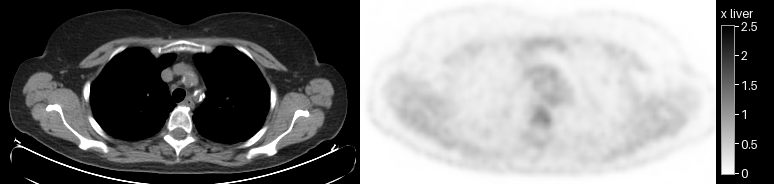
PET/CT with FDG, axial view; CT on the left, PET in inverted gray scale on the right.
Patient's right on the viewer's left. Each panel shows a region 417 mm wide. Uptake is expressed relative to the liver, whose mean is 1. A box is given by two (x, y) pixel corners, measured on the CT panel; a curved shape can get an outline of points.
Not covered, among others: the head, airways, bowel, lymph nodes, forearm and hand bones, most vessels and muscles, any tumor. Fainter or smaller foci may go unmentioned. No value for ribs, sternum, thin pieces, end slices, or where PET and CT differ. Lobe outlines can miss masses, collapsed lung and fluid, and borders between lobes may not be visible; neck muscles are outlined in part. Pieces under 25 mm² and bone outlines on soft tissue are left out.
Chest.
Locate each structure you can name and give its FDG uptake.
[{"structure": "left upper lobe", "location": "(193, 48)-(269, 143)", "uptake": "mean uptake 0.2 times the liver's"}, {"structure": "right upper lobe", "location": "(90, 49)-(174, 140)", "uptake": "mean uptake 0.2 times the liver's"}, {"structure": "left deep back muscles", "location": "(182, 144)-(204, 157)", "uptake": "mean uptake 0.4 times the liver's"}, {"structure": "right deep back muscles", "location": "(149, 142)-(173, 158)", "uptake": "mean uptake 0.4 times the liver's"}, {"structure": "left scapula", "location": "outline (297, 110) (305, 110) (308, 114) (295, 119) (290, 130) (278, 140) (274, 153) (261, 151) (248, 155) (251, 149) (268, 144) (284, 133) (289, 128)"}, {"structure": "right scapula", "location": "outline (52, 104) (57, 104) (61, 108) (66, 123) (73, 130) (86, 138) (103, 142) (107, 147) (106, 150) (96, 145) (81, 148) (78, 137) (64, 123) (60, 113) (56, 110) (47, 110) (47, 107)"}, {"structure": "sternum", "location": "(159, 40)-(204, 51)"}, {"structure": "vertebra", "location": "(168, 107)-(191, 132) and (164, 136)-(193, 153)", "uptake": "mean uptake 1.0 times the liver's"}, {"structure": "right ribs", "location": "(109, 46)-(123, 59) and (84, 83)-(89, 101) and (90, 117)-(104, 136)"}, {"structure": "left ribs", "location": "(239, 47)-(251, 58) and (270, 90)-(274, 108) and (244, 128)-(265, 146)"}]